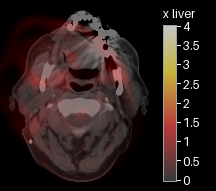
FDG PET/CT, axial slice; PET fused with CT.
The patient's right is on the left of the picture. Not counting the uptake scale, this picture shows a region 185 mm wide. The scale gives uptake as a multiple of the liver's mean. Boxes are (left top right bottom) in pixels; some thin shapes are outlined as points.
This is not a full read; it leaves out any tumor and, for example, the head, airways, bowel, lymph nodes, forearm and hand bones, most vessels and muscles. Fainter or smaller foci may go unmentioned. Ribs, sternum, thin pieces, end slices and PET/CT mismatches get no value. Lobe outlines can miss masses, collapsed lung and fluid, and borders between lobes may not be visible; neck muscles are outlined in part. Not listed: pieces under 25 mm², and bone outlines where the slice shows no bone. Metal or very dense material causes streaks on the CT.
Level of the upper cervical spine.
Anatomy and uptake:
Cervical vertebrae (parts of two levels): (59 98 96 115) and (105 104 112 110); mean uptake 0.2 times the liver's